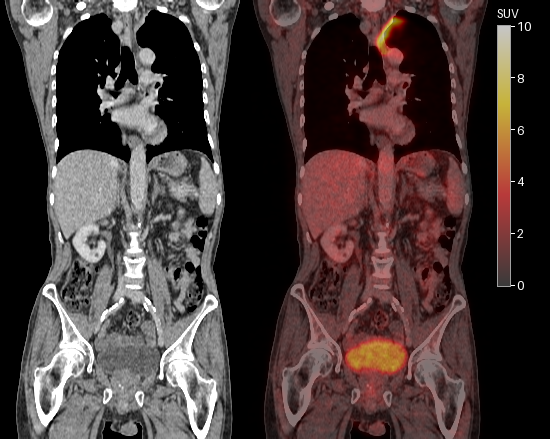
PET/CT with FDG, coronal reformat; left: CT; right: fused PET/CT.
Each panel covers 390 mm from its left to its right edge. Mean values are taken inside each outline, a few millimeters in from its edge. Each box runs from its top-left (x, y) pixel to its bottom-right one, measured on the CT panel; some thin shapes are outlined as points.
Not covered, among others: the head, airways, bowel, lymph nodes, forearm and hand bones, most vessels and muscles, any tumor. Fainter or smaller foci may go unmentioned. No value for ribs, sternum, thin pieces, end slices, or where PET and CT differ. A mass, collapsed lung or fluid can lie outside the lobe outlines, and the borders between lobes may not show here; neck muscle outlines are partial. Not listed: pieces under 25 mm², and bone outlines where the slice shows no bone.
The plane lies in the middle of the trunk.
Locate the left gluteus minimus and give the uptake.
At (193, 319) to (208, 372); SUVmean about 0.7.
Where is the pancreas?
At (171, 182) to (191, 200).
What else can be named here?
Right humerus: (21, 0) to (51, 25); SUVmean about 0.4
Right ilium and acetabulum: outline (47, 283) (55, 285) (55, 294) (62, 309) (67, 313) (81, 337) (91, 347) (93, 359) (89, 372) (87, 370) (88, 364) (80, 354) (66, 352) (59, 346) (63, 339) (62, 321) (56, 304) (50, 297) (42, 294); SUVmean about 1.1
Right ribs: (81, 13) to (89, 20) and (63, 28) to (71, 37) and (53, 51) to (57, 57) and (51, 66) to (55, 74) and (51, 81) to (55, 89) and (52, 96) to (55, 106) and (52, 114) to (55, 127) and (56, 139) to (58, 147) and (52, 165) to (55, 175) and (49, 193) to (52, 203) and (58, 231) to (62, 241)
Spleen: (198, 158) to (216, 215); SUVmean about 1.6
Left ribs: (157, 6) to (166, 12) and (179, 17) to (187, 22) and (193, 43) to (198, 50) and (201, 64) to (205, 72) and (203, 79) to (206, 87) and (203, 94) to (206, 102) and (204, 111) to (208, 123) and (207, 133) to (212, 147) and (214, 161) to (217, 172) and (217, 193) to (219, 202)
Urinary bladder: (97, 341) to (158, 374); peak SUV 6.5 in this picture
Left upper lobe: (140, 11) to (203, 117); SUVmean about 0.4
Aorta: (129, 144) to (144, 207) and (139, 51) to (154, 65); SUVmean about 2.2
Liver: (54, 150) to (117, 237); SUVmean about 2.0
Right clavicle: (77, 2) to (84, 10)
Left iliac artery: outline (145, 296) (153, 306) (156, 316) (158, 317) (158, 324) (161, 330) (160, 333) (157, 333) (157, 326) (152, 313) (145, 309) (145, 306) (143, 305)
Left kidney: (171, 206) to (185, 228) and (167, 203) to (172, 207)
Right adrenal gland: (115, 189) to (118, 205)
Right gluteus medius: (30, 308) to (48, 363); SUVmean about 0.8
Portal and splenic vein: (173, 186) to (182, 192)
Right iliopsoas: outline (107, 263) (111, 266) (111, 292) (109, 293) (108, 301) (88, 335) (82, 337) (77, 326) (63, 309) (63, 306) (82, 315) (87, 315) (98, 272); SUVmean about 1.1
Right inferior pubic (ischiopubic) ramus: (103, 388) to (111, 402)
Left ilium and acetabulum: outline (206, 295) (214, 296) (217, 303) (216, 307) (208, 310) (203, 315) (193, 332) (191, 344) (189, 345) (192, 359) (189, 361) (183, 361) (182, 359) (173, 361) (168, 367) (167, 365) (163, 368) (162, 378) (159, 378) (161, 356) (198, 316) (204, 305); SUVmean about 1.0
Myocardium: (152, 128) to (165, 142)
Left iliac vein: (127, 289) to (144, 303) and (157, 334) to (163, 346); SUVmean about 1.4
Left iliopsoas: outline (153, 259) (155, 259) (163, 272) (173, 323) (201, 306) (194, 320) (170, 344) (166, 344) (164, 340) (159, 317) (151, 295) (150, 268); SUVmean about 1.0
Stomach: (152, 150) to (186, 175); SUVmean about 1.8
Left lower lobe: (146, 114) to (211, 160); SUVmean about 0.4
Left femur: (167, 360) to (216, 438); SUVmean about 0.6
Right femur: (34, 349) to (83, 427); SUVmean about 0.6
Left gluteus medius: (206, 310) to (220, 370); SUVmean about 0.7
Left atrium: (115, 105) to (154, 130); SUVmean about 1.6
Left humerus: (196, 0) to (223, 10); SUVmean about 0.4
Right common iliac vein: (112, 285) to (123, 301); SUVmean about 1.1
Right upper lobe: (56, 13) to (119, 113); SUVmean about 0.4
Right kidney: (72, 223) to (104, 262) and (100, 219) to (108, 224); SUVmean about 1.9
Pulmonary artery: (100, 96) to (125, 108) and (141, 71) to (153, 83); SUVmean about 1.8
Left adrenal gland: (152, 174) to (163, 202)
Vertebrae (parts of five levels): (112, 0) to (136, 7) and (118, 6) to (131, 10) and (127, 233) to (142, 252) and (123, 257) to (144, 277) and (126, 285) to (140, 288); SUVmean about 1.1
Right lower lobe: (56, 116) to (130, 160); SUVmean about 0.4
Right iliac artery: outline (119, 300) (122, 300) (120, 307) (110, 312) (104, 318) (101, 318) (103, 311) (111, 308) (113, 304) (116, 304)
Right iliac vein: (94, 321) to (99, 331)
Right gluteus minimus: outline (51, 304) (55, 306) (57, 311) (60, 333) (55, 346) (42, 361) (39, 361) (46, 348) (49, 330) (51, 329); SUVmean about 0.7
Left inferior pubic (ischiopubic) ramus: (135, 390) to (144, 406)
Right middle lobe: (57, 105) to (98, 121); SUVmean about 0.4
An area of increased uptake lies in the chest, left of the midline, next to the left upper lobe, covering (127, 15) to (156, 55); peak SUV 9.0 in this picture.